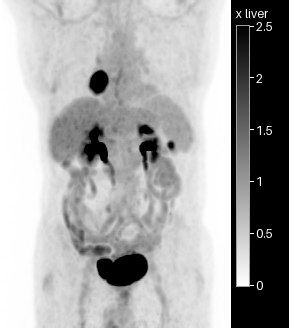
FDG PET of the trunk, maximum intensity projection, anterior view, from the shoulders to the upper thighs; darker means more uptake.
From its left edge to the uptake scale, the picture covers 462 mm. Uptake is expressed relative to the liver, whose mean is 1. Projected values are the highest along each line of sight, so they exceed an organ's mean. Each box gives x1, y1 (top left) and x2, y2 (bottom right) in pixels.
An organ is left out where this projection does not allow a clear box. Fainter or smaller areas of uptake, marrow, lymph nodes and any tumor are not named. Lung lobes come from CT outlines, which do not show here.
From top to bottom:
Spleen: x1=138 y1=94 x2=191 y2=155; projected value about 0.9 x the liver's mean
Liver: x1=48 y1=95 x2=164 y2=163; projected value about 1.1 x the liver's mean
Left kidney: x1=133 y1=119 x2=162 y2=168; peak over 2.5 x liver, where the scale ends
Right kidney: x1=73 y1=119 x2=108 y2=168; peak over 2.5 x liver, where the scale ends
Urinary bladder: x1=95 y1=252 x2=147 y2=288; peak over 2.5 x liver, where the scale ends
Focal uptake in the right lung field, in or next to the right lower lobe, at x1=87 y1=69 x2=109 y2=95: peak over 2.5 x liver, where the scale ends.
Further areas of uptake project over the abdomen or pelvis at x1=167 y1=142 x2=173 y2=148; peak over 2.5 x liver, where the scale ends.